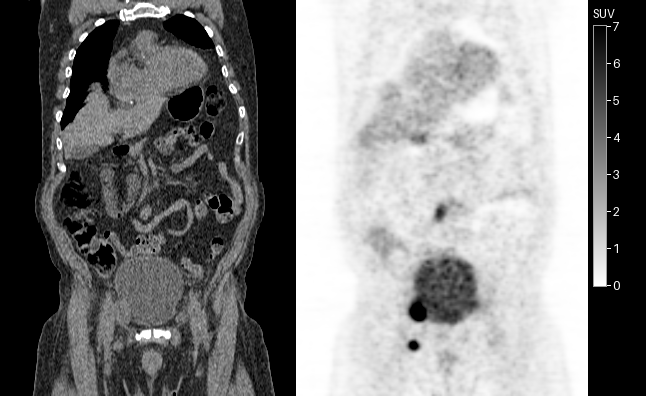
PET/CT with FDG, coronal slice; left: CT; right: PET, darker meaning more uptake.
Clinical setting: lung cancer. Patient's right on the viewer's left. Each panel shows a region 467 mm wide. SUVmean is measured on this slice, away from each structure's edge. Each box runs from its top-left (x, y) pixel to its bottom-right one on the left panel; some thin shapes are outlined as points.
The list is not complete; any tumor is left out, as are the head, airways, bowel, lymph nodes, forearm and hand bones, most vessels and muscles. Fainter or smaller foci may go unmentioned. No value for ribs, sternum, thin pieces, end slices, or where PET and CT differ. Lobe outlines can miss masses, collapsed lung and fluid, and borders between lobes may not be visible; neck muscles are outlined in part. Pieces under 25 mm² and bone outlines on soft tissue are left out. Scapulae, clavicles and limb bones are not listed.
The plane lies in the middle of the trunk.
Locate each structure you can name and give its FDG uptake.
| Structure | Location | Uptake |
|---|---|---|
| gallbladder | (70, 145) to (97, 159) | SUVmean about 1.4 |
| liver | (62, 86) to (165, 159) | SUVmean about 2.0 |
| right lower lobe | outline (78, 107) (78, 110) (73, 114) (69, 121) (63, 127) (61, 127) (61, 118) (63, 114) (70, 113) | - |
| right middle lobe | (64, 54) to (108, 112) | SUVmean about 0.5 |
| left upper lobe | (164, 15) to (212, 48) | SUVmean about 0.3 |
| right upper lobe | (74, 21) to (118, 61) | SUVmean about 0.5 |
| pancreas | (129, 137) to (146, 157) | SUVmean about 0.9 |
| stomach | (166, 88) to (204, 121) | SUVmean about 0.2 |
| myocardium | (153, 45) to (205, 89) | SUVmean about 2.4 |
| right atrium | (107, 53) to (135, 102) | SUVmean about 1.8 |
| left ventricle | (166, 53) to (200, 80) | SUVmean about 2.2 |
| right ventricle | (133, 43) to (168, 100) | SUVmean about 2.0 |
| left iliac or femoral artery | outline (190, 295) (193, 295) (198, 300) (199, 307) (205, 315) (205, 324) (207, 325) (209, 336) (207, 341) (202, 337) (199, 319) (192, 307) | SUVmean about 1.2 |
| right iliac or femoral artery | (98, 293) to (111, 337) | SUVmean about 1.3 |
| left iliac or femoral vein | (190, 313) to (199, 339) | - |
| right iliac or femoral vein | (104, 313) to (113, 342) | - |
| pulmonary artery | (136, 32) to (153, 44) | SUVmean about 1.8 |
| left iliopsoas | (213, 285) to (232, 314) | SUVmean about 1.0 |
| right iliopsoas | (82, 302) to (87, 312) | - |
| left hip bone | (154, 328) to (169, 339) | - |
| right hip bone | (135, 330) to (149, 339) | - |
| sternum | (126, 2) to (160, 20) | - |
| right ribs | (96, 19) to (103, 25) and (80, 34) to (86, 40) and (68, 49) to (74, 59) and (66, 68) to (70, 76) and (63, 88) to (69, 97) and (56, 111) to (61, 121) and (56, 137) to (61, 147) and (57, 163) to (65, 170) | - |
| left ribs | (184, 11) to (193, 18) and (205, 26) to (212, 37) and (216, 47) to (222, 55) and (222, 66) to (226, 76) and (229, 84) to (235, 93) and (239, 107) to (243, 115) and (236, 131) to (242, 144) | - |
Further areas of uptake in the abdomen or pelvis: (112, 259) to (181, 324), (139, 205) to (148, 219) and (111, 340) to (122, 350); highest among them: peak over SUV 7, where the scale ends.